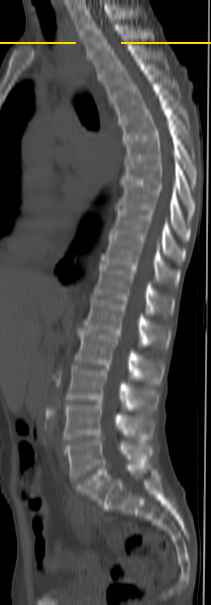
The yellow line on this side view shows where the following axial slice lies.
The line crosses the T2 vertebral body.
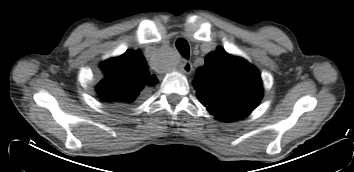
Axial CT, soft-tissue window.
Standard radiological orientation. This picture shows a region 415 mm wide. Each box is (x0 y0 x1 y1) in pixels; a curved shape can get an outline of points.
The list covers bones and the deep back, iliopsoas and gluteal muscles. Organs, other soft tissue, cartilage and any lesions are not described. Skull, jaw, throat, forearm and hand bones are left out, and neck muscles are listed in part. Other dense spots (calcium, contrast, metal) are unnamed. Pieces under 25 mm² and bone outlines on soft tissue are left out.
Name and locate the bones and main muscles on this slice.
T2: (161 72 188 94). The part of T3 is at (177 98 199 117) and (147 96 167 113). The left rib 1 is at (225 43 244 57). Left rib 2: (261 72 271 88). The left rib 3 is at (190 96 209 116) and (251 103 266 119). Right rib 1: (106 46 125 57). Right rib 2 at (80 70 92 86). Right rib 3 at (84 95 101 111) and (136 93 158 111). The sternum is at (189 17 197 25). Left clavicle at (193 22 211 41). Right clavicle at (134 20 160 43). Left scapula: outline 305,94 313,95 316,104 312,109 303,112 295,124 283,134 277,152 267,151 278,134 273,128 259,130 235,142 253,130 286,117 295,102. The right scapula is at outline 39,89 48,91 66,112 101,126 87,121 71,123 69,130 80,145 68,147 65,130 46,107 34,100 33,95. Left paraspinal muscles: (178 113 200 133). The right paraspinal muscles are at (143 111 168 132).